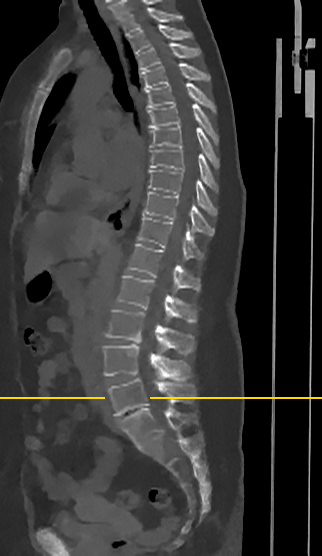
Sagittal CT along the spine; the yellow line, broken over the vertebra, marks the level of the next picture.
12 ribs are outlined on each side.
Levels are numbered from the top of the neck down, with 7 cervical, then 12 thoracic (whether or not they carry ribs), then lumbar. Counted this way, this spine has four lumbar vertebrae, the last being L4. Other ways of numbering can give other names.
The line crosses the L4 vertebral body.
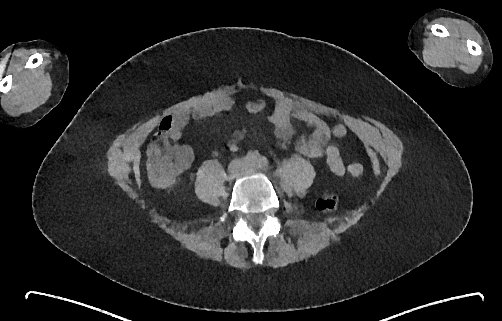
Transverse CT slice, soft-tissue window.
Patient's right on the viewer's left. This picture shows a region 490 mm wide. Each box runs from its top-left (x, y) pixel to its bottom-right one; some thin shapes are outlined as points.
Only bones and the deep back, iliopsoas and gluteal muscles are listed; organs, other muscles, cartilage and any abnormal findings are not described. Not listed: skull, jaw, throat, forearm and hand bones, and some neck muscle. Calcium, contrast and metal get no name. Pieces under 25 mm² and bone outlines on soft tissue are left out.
The L4 vertebra is at (230, 175) to (278, 212) and outline (267, 222) (277, 234) (264, 239) (261, 247) (263, 257) (260, 263) (256, 263) (253, 260) (252, 244) (236, 240) (236, 236) (244, 224) (247, 230) (258, 236). Left paraspinal muscles at (266, 225) to (331, 266). Right paraspinal muscles: (183, 230) to (250, 266). The left psoas muscle is at (278, 159) to (311, 195). The right psoas muscle is at (197, 162) to (227, 204).